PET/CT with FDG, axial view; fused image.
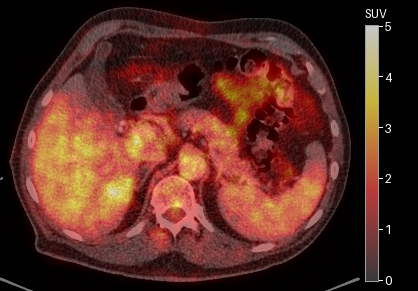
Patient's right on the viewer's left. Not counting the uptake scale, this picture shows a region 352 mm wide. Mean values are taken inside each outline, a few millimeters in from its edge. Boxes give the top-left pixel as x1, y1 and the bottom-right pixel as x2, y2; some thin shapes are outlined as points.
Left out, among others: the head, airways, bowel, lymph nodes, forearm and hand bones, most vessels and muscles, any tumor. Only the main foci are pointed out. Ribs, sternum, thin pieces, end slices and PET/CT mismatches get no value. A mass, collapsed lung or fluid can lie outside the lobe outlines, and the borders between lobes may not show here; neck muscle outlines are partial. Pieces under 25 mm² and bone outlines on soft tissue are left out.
Abdominal level.
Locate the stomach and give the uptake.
At x1=144 y1=66 x2=205 y2=110; SUVmean 0.7.
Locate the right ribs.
At x1=43 y1=91 x2=51 y2=103 and x1=29 y1=131 x2=34 y2=145 and x1=26 y1=178 x2=37 y2=202 and x1=126 y1=221 x2=145 y2=236 and x1=63 y1=229 x2=80 y2=239.
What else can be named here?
Left deep back muscles: x1=180 y1=232 x2=243 y2=265; SUVmean 0.9
Right deep back muscles: x1=101 y1=232 x2=169 y2=260; SUVmean 0.8
Spleen: x1=218 y1=141 x2=326 y2=240; SUVmean 2.1
Right adrenal gland: x1=134 y1=163 x2=157 y2=190
Inferior vena cava: x1=143 y1=149 x2=165 y2=162
Aorta: x1=178 y1=155 x2=206 y2=179; SUVmean 2.7
Liver: x1=32 y1=74 x2=162 y2=237; SUVmean 2.4 outside the focus
Gallbladder: x1=84 y1=64 x2=125 y2=125; SUVmean 0.9
Left ribs: x1=332 y1=120 x2=337 y2=134 and x1=332 y1=161 x2=337 y2=177 and x1=196 y1=207 x2=213 y2=231 and x1=306 y1=211 x2=322 y2=227 and x1=252 y1=243 x2=273 y2=251
Pancreas: outline 189,107 208,111 225,124 236,143 237,156 251,167 251,176 230,176 217,151 199,130 184,130 178,125 180,112; SUVmean 2.0
Vertebra: x1=150 y1=175 x2=196 y2=236; SUVmean 2.1
Portal and splenic vein: x1=130 y1=123 x2=157 y2=137 and x1=210 y1=147 x2=228 y2=174 and x1=243 y1=177 x2=259 y2=185; SUVmean 2.5
Focal uptake over the liver, at x1=109 y1=187 x2=118 y2=195: peak SUV 4.6 in this picture.